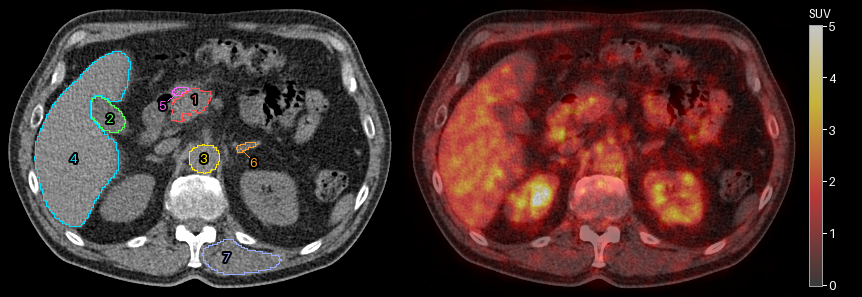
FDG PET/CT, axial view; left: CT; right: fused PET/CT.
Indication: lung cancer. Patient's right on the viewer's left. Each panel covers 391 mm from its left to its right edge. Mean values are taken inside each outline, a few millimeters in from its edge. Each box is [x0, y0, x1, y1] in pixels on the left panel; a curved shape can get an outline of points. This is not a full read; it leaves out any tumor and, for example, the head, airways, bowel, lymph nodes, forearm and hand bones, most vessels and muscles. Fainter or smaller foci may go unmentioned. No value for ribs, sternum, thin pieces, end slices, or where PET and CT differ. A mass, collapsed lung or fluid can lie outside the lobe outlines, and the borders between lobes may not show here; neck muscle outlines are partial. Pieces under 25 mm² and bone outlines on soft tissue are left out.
The slice passes through the abdomen.
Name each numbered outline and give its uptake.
1: pancreas, SUVmean 1.9
2: gallbladder, SUVmean 1.3
3: aorta, SUVmean 2.2
4: liver, SUVmean 2.0
5: stomach
6: left adrenal gland
7: left deep back muscles, SUVmean 0.7
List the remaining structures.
Right adrenal gland: [146, 154, 162, 163]
Left kidney: [240, 170, 298, 224]; SUVmean 2.5
Right kidney: [100, 173, 155, 221]; SUVmean 3.2
Spleen: [331, 194, 353, 223]
Inferior vena cava: [154, 138, 178, 153]; SUVmean 1.5
Portal and splenic vein: [183, 111, 196, 120]
Right deep back muscles: [115, 239, 187, 270]; SUVmean 0.8
Vertebrae (parts of two levels): [170, 175, 220, 195] and [175, 226, 183, 238] and [206, 227, 214, 238] and [178, 230, 212, 266]; SUVmean 1.4
Right ribs: [31, 104, 42, 126] and [29, 170, 36, 192] and [66, 231, 82, 244] and [128, 238, 145, 246]
Left ribs: [351, 79, 355, 89] and [363, 116, 373, 135] and [356, 185, 367, 207] and [236, 232, 255, 243] and [302, 241, 321, 254]
Increased uptake in or close to the right kidney lies at [128, 185, 145, 205]; peak above SUV 5, the top of the scale.